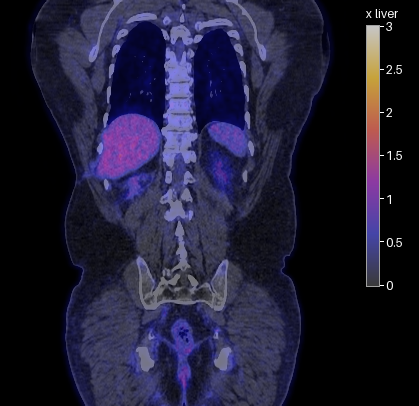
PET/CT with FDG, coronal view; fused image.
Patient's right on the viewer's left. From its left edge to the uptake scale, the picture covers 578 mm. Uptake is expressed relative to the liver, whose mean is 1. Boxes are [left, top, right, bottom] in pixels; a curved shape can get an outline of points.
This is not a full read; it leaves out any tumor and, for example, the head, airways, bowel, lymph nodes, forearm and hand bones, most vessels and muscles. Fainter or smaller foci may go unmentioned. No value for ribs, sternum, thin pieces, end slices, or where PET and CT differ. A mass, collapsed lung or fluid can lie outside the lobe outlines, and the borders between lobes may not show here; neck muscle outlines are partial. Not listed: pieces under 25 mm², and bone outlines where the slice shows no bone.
The plane lies in the back part of the trunk.
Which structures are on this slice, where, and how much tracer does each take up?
Right kidney at [127, 177, 140, 195]. Liver, [97, 114, 160, 179], mean uptake on this slice 1.0 times the whole liver's mean. Lower lobe of the left lung, [193, 31, 243, 131], about 0.3 x liver. Lower lobe of the right lung, [108, 34, 164, 128], about 0.3 x liver. The upper lobe of the right lung is at [127, 23, 160, 40], about 0.3 x liver. The spleen is at [208, 123, 246, 157], about 0.7 x liver. Left paraspinal muscles, [185, 193, 224, 276] and [185, 7, 203, 30], about 0.2 x liver. Right paraspinal muscles [138, 214, 175, 270] and [163, 3, 179, 25]: about 0.1 x liver. The left gluteus maximus is at [211, 284, 280, 405], about 0.2 x liver. Right gluteus maximus, [85, 284, 153, 405], about 0.2 x liver. The left gluteus medius is at [229, 264, 244, 291], about 0.1 x liver. Right gluteus medius [124, 259, 138, 295]: about 0.1 x liver. Left iliac bone [211, 259, 227, 310]: about 0.1 x liver. The left ischium is at [214, 347, 230, 370], about 0.2 x liver. The left pelvic bone is at [214, 333, 217, 338]. The right iliac bone is at [137, 256, 155, 308], about 0.1 x liver. Right ischium, [136, 346, 153, 371], about 0.2 x liver. The right pelvic bone is at [148, 334, 153, 339]. The sacrum is at [154, 274, 213, 307], about 0.1 x liver. The left scapula is at outline 227,0 238,0 239,5 250,16 256,29 256,39 262,44 265,50 263,59 257,47 252,23 236,3. Right scapula: outline 113,0 123,0 109,13 99,37 97,55 93,61 90,61 90,53 94,45 98,42 100,28 113,5. The vertebrae (parts of 16 levels) are at [182, 4, 184, 8] and [180, 13, 183, 21] and [163, 16, 170, 24] and [195, 22, 201, 30] and [171, 25, 190, 36] and [171, 34, 191, 44] and [169, 51, 176, 65] and [180, 53, 186, 65] and [168, 66, 187, 81] and [170, 84, 189, 96] and [169, 98, 189, 112] and [167, 114, 191, 129] and [165, 132, 191, 149] and [163, 150, 179, 166] and [181, 151, 190, 162] and [165, 171, 171, 182] and [184, 171, 195, 182] and [160, 189, 184, 219] and [186, 189, 191, 200] and [181, 193, 184, 198] and [164, 211, 168, 219] and [190, 211, 191, 217] and [175, 221, 183, 239] and [176, 242, 185, 257] and [175, 259, 189, 270], about 0.5 x liver. Right ribs at [127, 13, 155, 22] and [117, 29, 126, 39] and [163, 31, 168, 40] and [113, 45, 119, 56] and [166, 48, 169, 58] and [165, 63, 166, 69] and [109, 64, 114, 77] and [107, 86, 109, 102] and [104, 113, 107, 127] and [98, 144, 102, 153] and [104, 180, 107, 188]. The left ribs are at [202, 19, 232, 27] and [227, 31, 239, 39] and [193, 35, 201, 42] and [234, 44, 242, 55] and [187, 48, 192, 58] and [240, 62, 245, 75] and [188, 63, 191, 71] and [244, 85, 248, 100] and [245, 111, 249, 128] and [193, 133, 196, 138] and [249, 141, 252, 154] and [192, 152, 195, 162] and [243, 170, 246, 181].